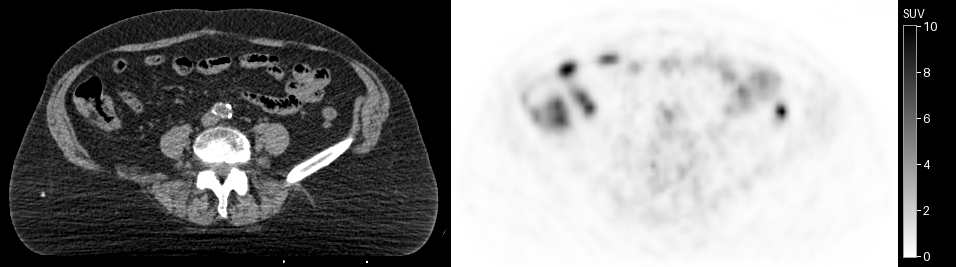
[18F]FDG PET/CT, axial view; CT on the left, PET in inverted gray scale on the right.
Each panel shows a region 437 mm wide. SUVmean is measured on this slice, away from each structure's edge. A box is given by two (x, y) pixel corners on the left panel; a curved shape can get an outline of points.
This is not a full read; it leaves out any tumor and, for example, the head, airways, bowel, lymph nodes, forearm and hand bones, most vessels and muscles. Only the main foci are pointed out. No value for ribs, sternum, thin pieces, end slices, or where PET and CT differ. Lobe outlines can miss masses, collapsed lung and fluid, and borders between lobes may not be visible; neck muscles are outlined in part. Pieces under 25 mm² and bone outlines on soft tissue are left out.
Level of the iliac crests.
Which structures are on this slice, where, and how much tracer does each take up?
| Structure | Location | Uptake |
|---|---|---|
| left common iliac artery | (223, 105)-(231, 117) | - |
| right common iliac artery | (211, 103)-(225, 116) | - |
| right common iliac vein | (203, 117)-(210, 124) | - |
| left deep back muscles | (231, 185)-(285, 224) | SUVmean 1.0 |
| right deep back muscles | (154, 181)-(214, 222) | SUVmean 1.0 |
| left psoas | (255, 123)-(286, 154) | SUVmean 1.1 |
| right psoas | (163, 126)-(190, 159) | SUVmean 1.0 |
| left ilium | outline (349, 134) (353, 140) (342, 153) (293, 184) (286, 185) (287, 174) (295, 166) (336, 145) | SUVmean 0.8 |
| vertebrae (parts of two levels) | (194, 127)-(250, 162) and (232, 169)-(246, 192) and (197, 172)-(212, 187) and outline (231, 174) (237, 177) (242, 192) (233, 188) (227, 194) (225, 215) (222, 216) (218, 210) (220, 199) (216, 193) (201, 186) (204, 179) (212, 175) (222, 186) | SUVmean 1.6 |
Further areas of uptake in the abdomen or pelvis: (97, 99)-(115, 126), (124, 92)-(143, 114), (108, 62)-(124, 77), (325, 105)-(334, 118) and (151, 55)-(164, 62); brightest of these: peak above SUV 10, the top of the scale.